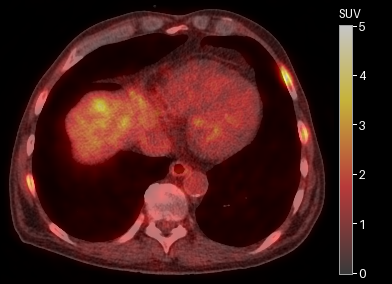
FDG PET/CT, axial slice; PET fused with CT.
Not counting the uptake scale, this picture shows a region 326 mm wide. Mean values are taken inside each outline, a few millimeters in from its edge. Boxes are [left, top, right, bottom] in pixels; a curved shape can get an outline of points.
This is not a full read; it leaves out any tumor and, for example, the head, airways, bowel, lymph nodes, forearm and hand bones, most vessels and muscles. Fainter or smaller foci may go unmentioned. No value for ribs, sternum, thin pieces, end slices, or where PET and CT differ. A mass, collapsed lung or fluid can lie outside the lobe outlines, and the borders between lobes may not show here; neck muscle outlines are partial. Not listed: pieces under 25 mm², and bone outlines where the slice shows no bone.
Level of the lung bases and upper abdomen.
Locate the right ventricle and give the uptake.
At [161, 60, 237, 117]; SUVmean 1.4.
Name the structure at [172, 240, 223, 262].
Left deep back muscles, SUVmean 0.8.
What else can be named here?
Right deep back muscles: [115, 238, 161, 259]; SUVmean 0.9
Left ribs: [283, 71, 295, 99] and [298, 121, 306, 143] and [301, 160, 306, 176] and [293, 191, 302, 213] and [250, 232, 278, 253]
Left lower lobe: [196, 120, 300, 245]; SUVmean 0.4
Left upper lobe: outline 207,37 248,37 260,44 282,75 291,98 294,119 276,122 258,136 266,103 256,79 255,66 235,46 202,42; SUVmean 0.3
Right atrium: [158, 114, 171, 130]
Right lower lobe: [33, 81, 168, 240]; SUVmean 0.4
Liver: [67, 92, 151, 157]; SUVmean 2.5
Right middle lobe: outline 152,34 186,37 168,53 131,73 65,86 50,93 65,72 99,47; SUVmean 0.3
Right ribs: [62, 49, 81, 70] and [35, 92, 46, 114] and [27, 135, 34, 154] and [27, 175, 34, 196] and [121, 215, 143, 241] and [50, 224, 75, 245]
Left ventricle: [195, 84, 257, 148]; SUVmean 1.7
Inferior vena cava: [139, 132, 169, 156]; SUVmean 1.6
Myocardium: outline 235,77 254,81 262,92 265,103 262,123 254,139 238,153 221,159 202,156 190,145 187,118 213,87; SUVmean 1.3
Aorta: [182, 171, 208, 196]; SUVmean 1.6
Vertebrae (parts of two levels): [144, 184, 178, 202] and [147, 223, 158, 231] and [173, 226, 185, 233] and [146, 231, 185, 251]